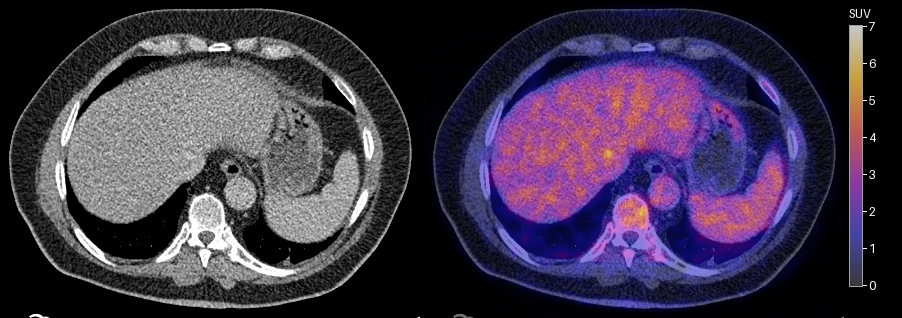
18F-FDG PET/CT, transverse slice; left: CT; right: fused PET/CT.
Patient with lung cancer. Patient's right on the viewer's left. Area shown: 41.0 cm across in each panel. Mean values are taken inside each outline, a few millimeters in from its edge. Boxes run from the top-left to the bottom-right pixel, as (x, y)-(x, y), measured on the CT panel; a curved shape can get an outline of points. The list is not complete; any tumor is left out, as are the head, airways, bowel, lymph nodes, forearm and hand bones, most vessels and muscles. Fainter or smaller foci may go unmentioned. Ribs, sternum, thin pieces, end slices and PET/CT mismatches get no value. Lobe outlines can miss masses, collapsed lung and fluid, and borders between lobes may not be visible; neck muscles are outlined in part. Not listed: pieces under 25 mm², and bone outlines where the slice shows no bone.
Lower chest and upper abdomen.
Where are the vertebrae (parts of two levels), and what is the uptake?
At (188, 193)-(226, 248) and (199, 249)-(210, 265); mean SUV 3.9.
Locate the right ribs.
At (62, 103)-(78, 145) and (56, 164)-(65, 199) and outline (185, 223) (189, 233) (177, 253) (168, 259) (157, 262) (156, 260) (181, 232) and (76, 229)-(110, 263).
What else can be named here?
Right paraspinal muscles: (162, 252)-(199, 279); mean SUV 1.3
Lower lobe of the right lung: (66, 183)-(189, 259); mean SUV 1.1
Liver: (68, 64)-(275, 222); mean SUV 3.3
Aorta: (225, 177)-(256, 209); mean SUV 2.8
Spleen: (265, 150)-(358, 240); mean SUV 3.3
Left paraspinal muscles: (210, 254)-(252, 282); mean SUV 1.1
Sternum: (210, 43)-(228, 50)
Upper lobe of the left lung: (324, 78)-(352, 109)
Middle lobe of the right lung: outline (142, 56) (158, 56) (158, 59) (143, 63) (135, 71) (123, 75) (118, 83) (100, 92) (82, 109) (83, 104) (90, 100) (91, 93) (114, 70)
IVC: (177, 153)-(204, 180); mean SUV 2.9
Lower lobe of the left lung: (243, 217)-(339, 263); mean SUV 1.4
Left ribs: (336, 80)-(355, 105) and (364, 130)-(372, 159) and (350, 192)-(366, 225) and outline (227, 227) (233, 239) (255, 260) (274, 269) (292, 271) (286, 274) (262, 273) (237, 260) (224, 236)
Stomach with its contents: (260, 100)-(323, 197); mean SUV 1.2